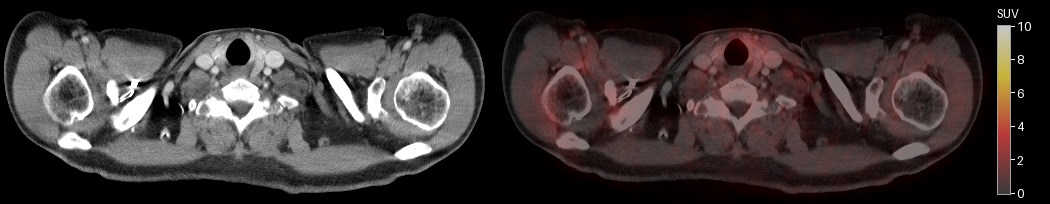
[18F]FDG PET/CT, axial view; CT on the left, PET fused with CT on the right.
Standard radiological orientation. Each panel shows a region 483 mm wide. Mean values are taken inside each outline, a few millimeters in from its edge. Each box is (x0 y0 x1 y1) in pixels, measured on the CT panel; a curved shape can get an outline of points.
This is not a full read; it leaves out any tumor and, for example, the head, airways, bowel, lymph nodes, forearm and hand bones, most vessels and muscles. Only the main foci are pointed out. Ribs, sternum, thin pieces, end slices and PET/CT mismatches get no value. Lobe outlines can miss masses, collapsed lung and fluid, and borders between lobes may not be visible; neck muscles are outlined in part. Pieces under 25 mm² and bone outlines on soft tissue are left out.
The slice passes through the lower neck.
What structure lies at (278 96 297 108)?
Left rib.
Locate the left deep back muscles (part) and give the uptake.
At (248 119 279 154); SUVmean 0.7.
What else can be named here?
Left clavicle: outline 327,67 335,71 345,84 364,119 359,120 353,116 329,81 325,72; SUVmean 0.4
Right humerus: (44 66 93 126); SUVmean 0.7
Right deep back muscles (part): (201 119 231 149); SUVmean 0.6
Left humerus: (394 72 449 129); SUVmean 0.4
Left thyroid lobe: (252 46 265 75)
Vertebrae (parts of two levels): (223 79 257 98) and (251 95 259 100) and outline 212,98 223,102 230,114 238,119 245,118 255,102 277,102 282,111 257,115 240,131 234,118 228,115 197,114 198,102; SUVmean 0.9
Left scapula: (363 79 396 125) and (395 143 429 159); SUVmean 0.5
Right scapula: (107 81 124 118) and (59 132 89 149); SUVmean 0.8
Right thyroid lobe: (212 45 226 63)
Right rib: (189 99 197 109)
Right clavicle: (112 85 155 129); SUVmean 0.8